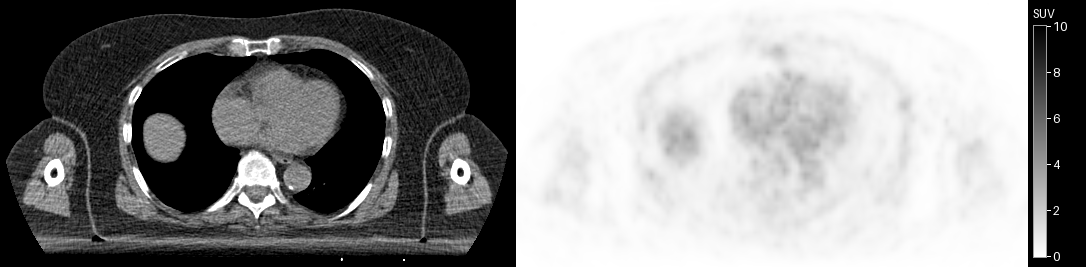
[18F]FDG PET/CT, axial slice; left: CT; right: PET, darker meaning more uptake.
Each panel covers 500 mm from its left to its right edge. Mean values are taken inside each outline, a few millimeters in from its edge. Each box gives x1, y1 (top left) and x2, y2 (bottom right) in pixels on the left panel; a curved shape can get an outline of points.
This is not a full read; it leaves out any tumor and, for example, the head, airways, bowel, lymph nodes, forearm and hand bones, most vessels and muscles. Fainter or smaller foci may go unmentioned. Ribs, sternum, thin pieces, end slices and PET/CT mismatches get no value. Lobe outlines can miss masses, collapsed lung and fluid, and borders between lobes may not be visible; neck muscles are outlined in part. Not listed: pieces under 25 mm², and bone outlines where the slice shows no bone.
Lower chest and upper abdomen.
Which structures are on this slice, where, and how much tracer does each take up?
Structures:
- Liver: x1=143 y1=114 x2=183 y2=161; SUVmean 2.8
- Left lower lobe: x1=295 y1=121 x2=384 y2=212; SUVmean 0.7, well below the liver
- Right lower lobe: x1=132 y1=119 x2=237 y2=212; SUVmean 0.6, well below the liver
- Right middle lobe: x1=134 y1=54 x2=254 y2=126; SUVmean 0.4, well below the liver
- Left upper lobe: outline 312,50 330,51 344,57 364,74 379,97 384,121 352,121 345,126 348,101 340,85 327,72 308,64 280,61 274,56; SUVmean 0.5, well below the liver
- Myocardium: outline 311,79 323,79 336,87 340,110 328,140 322,146 304,149 303,144 316,137 328,123 332,112 329,91 322,86 312,86 287,106 268,108 291,88; SUVmean 1.8, below the liver
- Left atrium: x1=248 y1=124 x2=302 y2=152; SUVmean 2.7, similar to the liver
- Right atrium: x1=211 y1=84 x2=262 y2=143; SUVmean 2.3, below the liver
- Left ventricle: x1=266 y1=87 x2=331 y2=143; SUVmean 2.4, similar to the liver
- Right ventricle: x1=248 y1=67 x2=305 y2=110; SUVmean 2.0, below the liver
- Aorta: x1=283 y1=164 x2=311 y2=190; SUVmean 2.1, below the liver
- Left deep back muscles: x1=261 y1=208 x2=303 y2=227; SUVmean 0.9
- Right deep back muscles: x1=214 y1=205 x2=251 y2=226; SUVmean 0.8
- Left humerus: x1=451 y1=159 x2=469 y2=184; SUVmean 0.6
- Right humerus: x1=45 y1=159 x2=64 y2=186; SUVmean 0.8
- Sternum: x1=243 y1=39 x2=273 y2=54
- Vertebrae (parts of two levels): x1=238 y1=154 x2=276 y2=187 and x1=240 y1=193 x2=247 y2=200 and x1=264 y1=196 x2=273 y2=200 and x1=238 y1=199 x2=274 y2=217
- Right ribs: x1=157 y1=56 x2=179 y2=70 and x1=129 y1=87 x2=140 y2=103 and x1=124 y1=125 x2=131 y2=143 and x1=134 y1=168 x2=150 y2=198 and x1=210 y1=179 x2=239 y2=211
- Left ribs: x1=354 y1=61 x2=373 y2=78 and x1=383 y1=99 x2=391 y2=116 and x1=381 y1=137 x2=390 y2=156 and x1=274 y1=183 x2=285 y2=202 and x1=334 y1=185 x2=370 y2=218